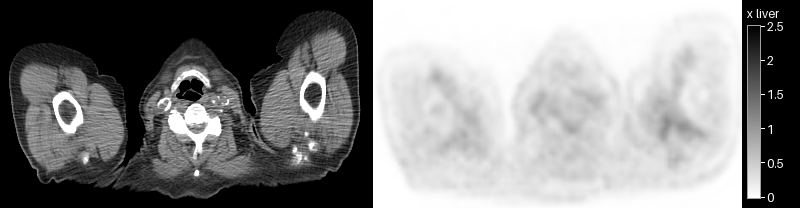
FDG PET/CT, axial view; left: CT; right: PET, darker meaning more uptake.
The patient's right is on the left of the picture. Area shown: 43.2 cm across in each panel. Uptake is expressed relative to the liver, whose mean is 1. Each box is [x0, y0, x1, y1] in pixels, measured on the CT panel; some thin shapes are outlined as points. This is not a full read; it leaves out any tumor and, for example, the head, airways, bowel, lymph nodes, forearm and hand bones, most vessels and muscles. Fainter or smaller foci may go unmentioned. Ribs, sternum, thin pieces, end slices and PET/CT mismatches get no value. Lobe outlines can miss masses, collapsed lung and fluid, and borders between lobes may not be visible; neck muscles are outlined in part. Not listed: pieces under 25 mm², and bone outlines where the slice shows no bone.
Level of the middle cervical spine.
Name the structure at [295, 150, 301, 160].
Left clavicle.
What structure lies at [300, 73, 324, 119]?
Left humerus, mean uptake 0.3 times the liver's.
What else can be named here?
Cervical vertebrae (parts of two levels): [185, 104, 205, 119] and [169, 111, 176, 124] and [186, 116, 207, 123] and outline 177,117 196,135 202,133 209,122 218,119 220,131 217,135 205,135 200,145 201,156 198,153 194,156 196,143 186,132 176,132 171,128 170,124 177,123
Right humerus: [53, 92, 82, 132]; mean uptake 0.4 times the liver's